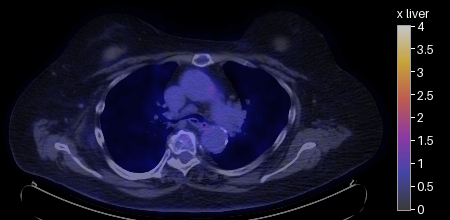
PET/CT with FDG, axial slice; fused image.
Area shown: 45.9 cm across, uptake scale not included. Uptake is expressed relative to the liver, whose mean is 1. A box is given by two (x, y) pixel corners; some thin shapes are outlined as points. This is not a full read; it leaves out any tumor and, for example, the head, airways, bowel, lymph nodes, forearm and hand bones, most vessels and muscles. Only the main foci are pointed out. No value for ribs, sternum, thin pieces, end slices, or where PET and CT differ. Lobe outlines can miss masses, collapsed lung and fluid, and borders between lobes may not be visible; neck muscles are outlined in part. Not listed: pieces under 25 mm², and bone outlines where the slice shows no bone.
The slice passes through the chest.
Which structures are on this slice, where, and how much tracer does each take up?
The lower lobe of the left lung is at (211, 143)-(259, 168), about 0.3 x liver. Lower lobe of the right lung, (106, 141)-(164, 172), about 0.5 x liver. The upper lobe of the left lung is at (224, 63)-(289, 153), about 0.3 x liver. Upper lobe of the right lung, (101, 63)-(176, 149), about 0.3 x liver. Aorta, (182, 70)-(214, 101) and (202, 125)-(227, 151), about 0.8 x liver. Pulmonary artery at (213, 104)-(232, 127). Left paraspinal muscles, (188, 167)-(215, 182), about 0.3 x liver. Right paraspinal muscles, (159, 170)-(181, 185), about 0.3 x liver. Left scapula at (261, 142)-(314, 181). The right scapula is at (55, 143)-(99, 176). The sternum is at (191, 54)-(213, 66). The vertebrae (parts of two levels) are at (170, 130)-(195, 155) and (169, 158)-(199, 173) and (169, 159)-(178, 162) and (158, 170)-(165, 176), about 0.8 x liver. Right ribs: (110, 74)-(125, 86) and (96, 102)-(103, 113) and (95, 128)-(103, 146) and outline (166, 151) (169, 154) (159, 171) (160, 176) (126, 178) (116, 172) (107, 161) (110, 160) (130, 173) (146, 173) (158, 165). Left ribs at (275, 76)-(291, 94) and (289, 104)-(295, 122) and (274, 126)-(288, 149) and outline (264, 154) (265, 158) (255, 166) (243, 173) (233, 175) (207, 171) (208, 168) (205, 163) (198, 158) (199, 156) (215, 169) (229, 171) (247, 166).